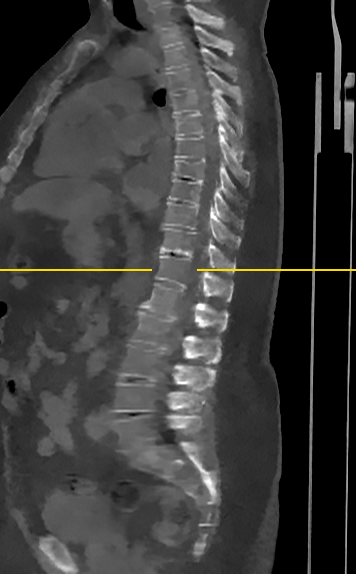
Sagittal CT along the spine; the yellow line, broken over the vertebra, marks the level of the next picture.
The slice is at T12.
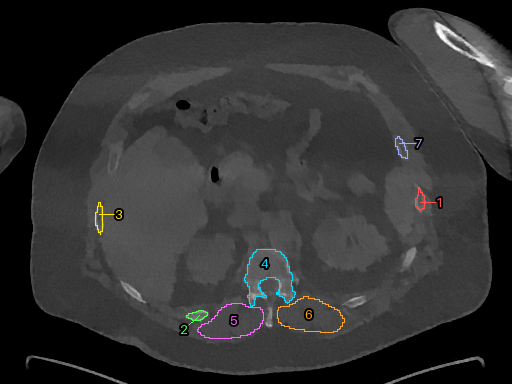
CT, axial slice, bone window.
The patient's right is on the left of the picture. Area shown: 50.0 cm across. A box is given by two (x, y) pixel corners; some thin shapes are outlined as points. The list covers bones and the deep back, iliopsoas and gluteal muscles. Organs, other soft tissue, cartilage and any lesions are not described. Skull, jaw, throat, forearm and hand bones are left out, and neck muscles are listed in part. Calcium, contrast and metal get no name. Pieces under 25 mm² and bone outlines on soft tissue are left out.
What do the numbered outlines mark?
1: left 9th rib
2: right 11th rib
3: right 9th rib
4: T12 vertebra
5: right deep back muscles
6: left deep back muscles
7: left 8th rib
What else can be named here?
Part of T11: (265, 309)-(272, 326)
Left 10th rib: (401, 247)-(416, 271)
Left 11th rib: (343, 295)-(365, 306)
Right 8th rib: (107, 159)-(117, 171)
Right 10th rib: (120, 281)-(145, 302)